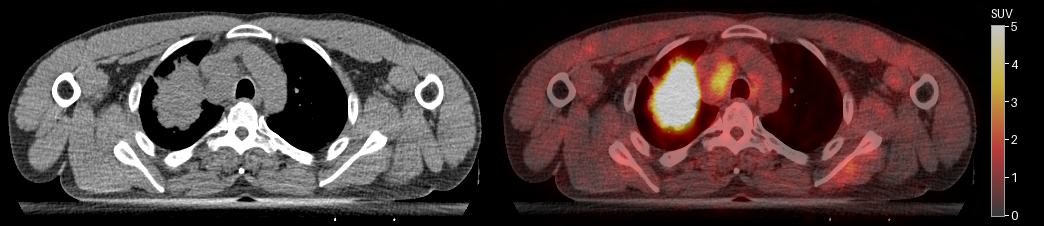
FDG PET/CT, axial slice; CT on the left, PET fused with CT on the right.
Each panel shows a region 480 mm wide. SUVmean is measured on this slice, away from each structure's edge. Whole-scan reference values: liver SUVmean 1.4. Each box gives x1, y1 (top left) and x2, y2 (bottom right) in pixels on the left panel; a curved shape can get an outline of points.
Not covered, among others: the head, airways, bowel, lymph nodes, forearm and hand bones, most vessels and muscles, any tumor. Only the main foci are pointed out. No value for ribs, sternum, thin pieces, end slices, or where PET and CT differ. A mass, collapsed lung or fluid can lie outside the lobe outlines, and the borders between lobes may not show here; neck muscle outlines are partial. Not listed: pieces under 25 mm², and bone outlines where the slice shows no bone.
Chest.
[{"structure": "left lower lobe", "location": "x1=288 y1=139 x2=325 y2=150"}, {"structure": "left upper lobe", "location": "x1=268 y1=45 x2=347 y2=141", "uptake": "SUVmean about 0.4, well below the liver"}, {"structure": "right upper lobe", "location": "outline 149,79 153,79 153,84 147,102 154,130 168,143 178,137 195,137 192,145 184,145 183,150 169,150 149,137 140,115 140,99"}, {"structure": "aorta", "location": "x1=245 y1=50 x2=285 y2=110", "uptake": "SUVmean about 1.1, below the liver"}, {"structure": "left deep back muscles", "location": "x1=246 y1=148 x2=279 y2=177", "uptake": "SUVmean about 0.8"}, {"structure": "right deep back muscles", "location": "x1=202 y1=148 x2=236 y2=177", "uptake": "SUVmean about 0.9"}, {"structure": "left humerus", "location": "x1=415 y1=74 x2=443 y2=108", "uptake": "SUVmean about 0.4"}, {"structure": "right humerus", "location": "x1=52 y1=72 x2=80 y2=106", "uptake": "SUVmean about 0.3"}, {"structure": "left scapula", "location": "outline 376,130 385,136 385,142 379,149 355,159 331,181 321,184 352,157", "uptake": "SUVmean about 1.2"}, {"structure": "right scapula", "location": "outline 121,140 129,144 162,190 157,189 141,170 123,163 116,156 114,148", "uptake": "SUVmean about 1.3"}, {"structure": "sternum", "location": "x1=227 y1=24 x2=270 y2=38"}, {"structure": "vertebra", "location": "x1=208 y1=104 x2=275 y2=152", "uptake": "SUVmean about 1.1"}, {"structure": "right ribs", "location": "x1=162 y1=38 x2=191 y2=60 and x1=129 y1=84 x2=141 y2=110 and x1=210 y1=117 x2=224 y2=133 and x1=137 y1=133 x2=153 y2=155 and outline 202,139 190,157 181,163 171,164 166,161 171,153 184,150"}, {"structure": "left ribs", "location": "x1=305 y1=39 x2=330 y2=64 and x1=348 y1=98 x2=356 y2=123 and outline 260,118 288,144 310,155 310,160 297,160 282,152 268,136 259,131 and x1=328 y1=139 x2=347 y2=160"}]
Increased uptake in the chest, right of the midline covers x1=155 y1=58 x2=205 y2=132 (peak over SUV 5, where the scale ends). There is a focus of increased uptake in the chest, near the midline (peak SUV 4.0 in this picture), at x1=216 y1=64 x2=237 y2=94.